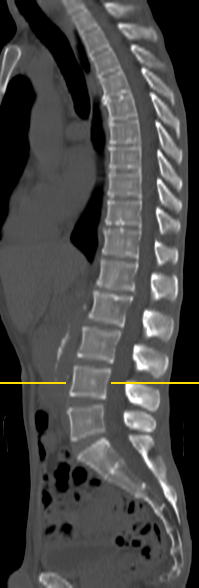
The yellow line on this side view shows where the following axial slice lies.
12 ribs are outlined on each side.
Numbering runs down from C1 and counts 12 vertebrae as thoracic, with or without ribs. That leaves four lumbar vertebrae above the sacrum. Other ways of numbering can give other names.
The line crosses the L3 vertebral body.
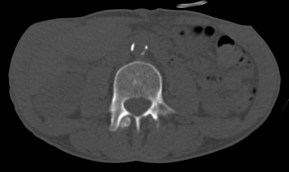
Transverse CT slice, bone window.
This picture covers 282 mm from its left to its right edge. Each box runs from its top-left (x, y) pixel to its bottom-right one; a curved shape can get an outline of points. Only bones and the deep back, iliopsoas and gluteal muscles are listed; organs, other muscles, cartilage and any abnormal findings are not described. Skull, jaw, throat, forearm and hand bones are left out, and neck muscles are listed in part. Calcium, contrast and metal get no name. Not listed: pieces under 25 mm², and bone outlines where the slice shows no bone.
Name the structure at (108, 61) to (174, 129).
L3 vertebra.
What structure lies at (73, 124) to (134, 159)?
Right deep back muscles.
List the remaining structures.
Left deep back muscles: (144, 120) to (200, 159)
Left psoas: (165, 66) to (197, 111)
Right psoas: (81, 66) to (109, 114)
Part of L2: (121, 117) to (129, 126)